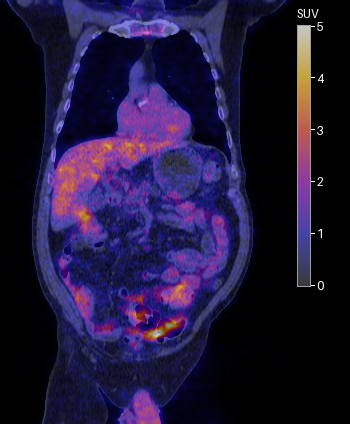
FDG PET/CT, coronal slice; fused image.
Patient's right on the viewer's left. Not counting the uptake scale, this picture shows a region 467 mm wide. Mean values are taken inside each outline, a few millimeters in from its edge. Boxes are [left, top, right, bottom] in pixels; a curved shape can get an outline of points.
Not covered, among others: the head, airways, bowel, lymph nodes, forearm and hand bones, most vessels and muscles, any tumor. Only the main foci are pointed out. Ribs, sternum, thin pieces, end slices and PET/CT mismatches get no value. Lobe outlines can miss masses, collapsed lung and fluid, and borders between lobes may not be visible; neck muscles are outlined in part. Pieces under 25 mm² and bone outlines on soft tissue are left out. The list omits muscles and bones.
The plane lies in the front part of the trunk.
| Structure | Location | Uptake |
|---|---|---|
| gallbladder | [86, 193, 103, 211] | SUVmean 1.3 |
| liver | [50, 139, 170, 230] | SUVmean 2.3 |
| left lower lobe | [212, 143, 229, 158] | - |
| right lower lobe | outline 79,129 110,129 113,134 112,136 91,138 90,140 83,140 69,145 55,164 55,146 60,133 71,133 | SUVmean 0.4 |
| right middle lobe | [60, 88, 124, 132] | SUVmean 0.3 |
| left upper lobe | [152, 32, 226, 143] | SUVmean 0.3 |
| right upper lobe | [74, 34, 143, 93] | SUVmean 0.3 |
| pancreas | [124, 182, 159, 205] | SUVmean 1.3 |
| stomach | [153, 146, 201, 198] | SUVmean 0.7 |
| myocardium | [151, 103, 193, 142] | SUVmean 1.6 |
| right atrium | [114, 94, 138, 136] | SUVmean 1.6 |
| left ventricle | [161, 111, 187, 136] | SUVmean 2.0 |
| right ventricle | outline 149,94 157,98 165,98 167,102 150,114 150,128 156,137 155,140 137,140 133,138 132,133 137,125 138,114 150,113 153,110 | SUVmean 1.8 |
| aorta | [129, 64, 142, 95] | - |
| portal and splenic vein | [110, 163, 115, 168] | - |
| pulmonary artery | [149, 83, 167, 97] | SUVmean 1.4 |
There is also increased uptake at [165, 323, 175, 327] (peak above SUV 5, the top of the scale), outside the named organs. Uptake is also increased at [149, 328, 162, 337] (peak above SUV 5, the top of the scale).